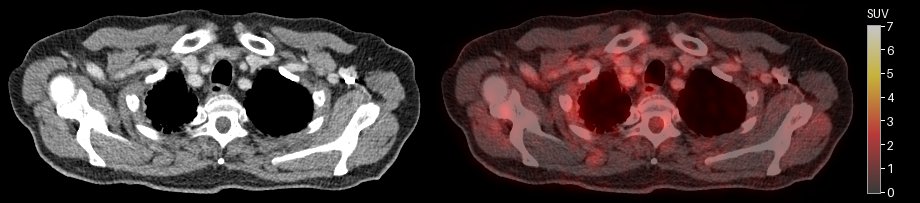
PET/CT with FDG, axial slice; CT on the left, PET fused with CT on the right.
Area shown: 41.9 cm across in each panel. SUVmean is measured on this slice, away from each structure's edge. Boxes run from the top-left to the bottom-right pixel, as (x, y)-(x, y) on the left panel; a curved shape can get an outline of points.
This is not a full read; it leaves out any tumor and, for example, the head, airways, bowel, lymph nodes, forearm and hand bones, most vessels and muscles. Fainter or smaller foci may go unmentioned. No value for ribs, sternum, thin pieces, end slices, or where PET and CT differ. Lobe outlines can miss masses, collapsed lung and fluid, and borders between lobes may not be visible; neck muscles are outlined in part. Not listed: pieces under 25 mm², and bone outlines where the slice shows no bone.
The slice passes through the thoracic inlet.
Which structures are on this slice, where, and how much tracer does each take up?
Left upper lobe (245, 71)-(312, 135): SUVmean 0.6. Right upper lobe (145, 73)-(196, 132): SUVmean 0.9. Left thyroid lobe at (217, 48)-(238, 59). Right thyroid lobe: (208, 49)-(216, 61). Left deep back muscles (227, 139)-(256, 163): SUVmean 0.8. The right deep back muscles are at (183, 136)-(218, 161), SUVmean 0.9. Left clavicle (240, 33)-(274, 55): SUVmean 0.9. The right clavicle is at (171, 29)-(212, 53), SUVmean 1.1. Right humerus, (50, 76)-(78, 105), SUVmean 1.0. The left scapula is at outline (367, 103) (376, 106) (378, 113) (371, 124) (359, 131) (355, 148) (345, 162) (344, 173) (334, 173) (340, 157) (336, 151) (317, 151) (279, 160) (333, 141) (358, 107), SUVmean 1.0. Right scapula, outline (79, 89) (89, 105) (101, 111) (107, 119) (106, 130) (110, 135) (96, 133) (90, 139) (104, 165) (93, 164) (78, 142) (79, 122) (57, 112) (56, 106), SUVmean 1.1. Vertebrae (parts of two levels) at (205, 94)-(239, 110) and outline (230, 111) (236, 114) (236, 121) (247, 131) (246, 135) (234, 136) (222, 146) (209, 133) (190, 136) (191, 130) (207, 123) (210, 114). Right ribs at (147, 70)-(164, 83) and (126, 96)-(138, 110) and (192, 107)-(206, 124) and (137, 125)-(156, 138). Left ribs at (279, 68)-(298, 81) and (313, 91)-(323, 106) and (239, 109)-(246, 120) and (308, 117)-(321, 132).